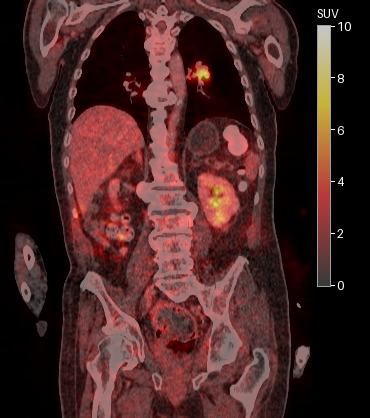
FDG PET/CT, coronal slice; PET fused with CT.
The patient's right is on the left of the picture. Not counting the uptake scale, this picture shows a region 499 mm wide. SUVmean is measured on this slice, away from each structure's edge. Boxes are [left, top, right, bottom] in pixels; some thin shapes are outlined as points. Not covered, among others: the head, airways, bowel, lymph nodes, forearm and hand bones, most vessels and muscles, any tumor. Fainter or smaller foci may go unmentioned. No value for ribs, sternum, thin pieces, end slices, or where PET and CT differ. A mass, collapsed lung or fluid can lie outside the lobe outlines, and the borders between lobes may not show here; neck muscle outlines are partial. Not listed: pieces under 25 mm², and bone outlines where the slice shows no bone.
The plane lies in the middle of the trunk.
On this slice:
Right adrenal gland: [132, 150, 140, 162]
Left kidney: [197, 172, 238, 226]; SUVmean about 4.0, above the liver
Right kidney: [108, 176, 119, 211] and [122, 171, 129, 175]
Liver: [69, 105, 143, 209]; SUVmean about 2.8 outside the focus
Left lower lobe: [183, 52, 252, 132]; SUVmean about 0.6, well below the liver
Right lower lobe: [73, 54, 149, 138]; SUVmean about 0.6, well below the liver
Left upper lobe: [178, 17, 227, 61]; SUVmean about 0.6, well below the liver
Right upper lobe: [80, 11, 144, 78]; SUVmean about 0.6, well below the liver
Spleen: [244, 150, 257, 179]; SUVmean about 2.7, similar to the liver
Stomach: [186, 122, 218, 155]; SUVmean about 1.0, well below the liver
Aorta: [167, 54, 184, 147]; SUVmean about 2.0, below the liver
Right iliac vein: [143, 287, 152, 297]
Portal and splenic vein: [216, 161, 227, 166]
Left deep back muscles: [166, 0, 181, 12]; SUVmean about 1.3
Right deep back muscles: [143, 0, 158, 10]; SUVmean about 1.1
Left gluteus medius: [235, 266, 268, 346]; SUVmean about 1.0
Right gluteus medius: [77, 298, 92, 353]; SUVmean about 1.3
Left gluteus minimus: outline 232,315 235,320 239,322 250,334 252,337 251,342 244,338 233,325; SUVmean about 1.6
Right gluteus minimus: [87, 296, 105, 350]; SUVmean about 1.3
Left psoas: [194, 208, 210, 252] and [188, 193, 195, 201]; SUVmean about 1.7
Left iliacus: [216, 272, 223, 278]
Right iliopsoas: outline 143,219 146,219 149,225 147,241 154,265 135,294 131,312 124,312 110,297 105,288 104,279 111,281 115,287 127,288 129,284 127,282 127,264 138,241; SUVmean about 1.5
Left ilium, acetabulum and ischium: outline 239,255 246,261 243,262 229,294 227,314 229,323 240,344 236,349 234,359 229,363 225,363 219,370 209,372 199,384 198,389 194,389 193,377 197,373 204,373 207,370 208,343 213,321 205,313 209,306 212,292 216,288 216,281 220,281 226,275; SUVmean about 1.3
Right ilium and acetabulum: outline 88,272 95,272 100,277 107,295 115,305 137,322 140,336 142,337 143,359 135,365 132,360 134,356 138,355 136,347 133,344 131,346 123,338 106,336 102,328 106,325 107,319 101,300 93,291 87,288 83,290 80,288 80,283; SUVmean about 1.5
Right inferior pubic (ischiopubic) ramus: [152, 373, 161, 389]; SUVmean about 1.3
Sacrum: [155, 276, 213, 312]; SUVmean about 1.6
Left femur: [230, 347, 268, 417] and [228, 345, 240, 357]; SUVmean about 0.9
Right femur: [87, 334, 132, 417]; SUVmean about 1.1
Left humerus: [264, 36, 281, 66]; SUVmean about 1.1
Right humerus: [40, 0, 68, 57]; SUVmean about 1.0
Left scapula: outline 196,0 206,6 223,9 224,11 237,6 241,0 263,0 263,3 262,5 247,6 240,13 241,21 249,21 251,23 246,33 237,33 233,22 228,16 222,14 219,10 213,10 201,5; SUVmean about 1.5
Right scapula: outline 70,0 76,6 81,6 83,2 87,2 91,6 101,6 102,4 112,4 119,0 128,1 126,3 124,1 115,5 102,6 96,10 89,10 86,16 78,23 65,23 69,12 68,2; SUVmean about 1.4
Vertebrae (parts of 16 levels): [157, 6, 166, 14] and [143, 9, 182, 25] and [148, 24, 171, 42] and [146, 45, 171, 59] and [149, 58, 168, 70] and [150, 71, 168, 85] and [145, 84, 174, 98] and [147, 101, 172, 117] and [150, 116, 165, 132] and [151, 131, 166, 151] and [151, 150, 175, 168] and [148, 167, 182, 188] and [148, 191, 189, 209] and [151, 214, 195, 233] and [157, 234, 189, 258] and [154, 255, 193, 276]; SUVmean about 2.1
Right ribs: [119, 4, 128, 10] and [139, 13, 144, 20] and [93, 26, 103, 38] and [146, 26, 150, 33] and [82, 49, 89, 59] and [74, 69, 81, 78] and [69, 88, 76, 98] and [68, 107, 74, 119] and [65, 133, 69, 145] and [63, 156, 67, 166] and [68, 182, 71, 192] and [72, 208, 76, 216]
Left ribs: [182, 13, 192, 21] and [208, 21, 224, 33] and [172, 26, 179, 35] and [226, 41, 234, 51] and [233, 60, 240, 70] and [241, 77, 246, 85] and [244, 94, 251, 106] and [250, 114, 257, 128] and [257, 135, 262, 147] and [259, 165, 262, 175] and [254, 193, 258, 203]
On PET there is increased uptake at [205, 178, 231, 224], in or next to the left kidney (peak SUV 7.5 in this picture).
A focus of increased uptake lies in the left lung field, in or next to the left lower lobe, at [191, 67, 209, 81]; peak SUV 8.4 in this picture. There is a focus of increased uptake over the liver (peak SUV 4.4 in this picture), at [110, 165, 112, 168].
Further areas of uptake in the abdomen or pelvis: [118, 234, 125, 239], [105, 221, 111, 224] and [77, 210, 79, 213]; highest among them: peak SUV 5.6 in this picture.